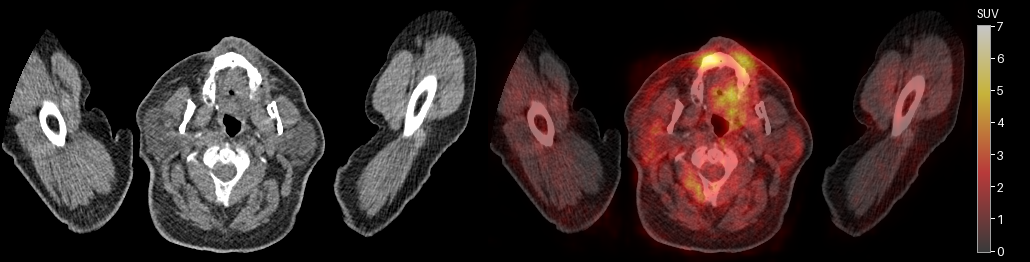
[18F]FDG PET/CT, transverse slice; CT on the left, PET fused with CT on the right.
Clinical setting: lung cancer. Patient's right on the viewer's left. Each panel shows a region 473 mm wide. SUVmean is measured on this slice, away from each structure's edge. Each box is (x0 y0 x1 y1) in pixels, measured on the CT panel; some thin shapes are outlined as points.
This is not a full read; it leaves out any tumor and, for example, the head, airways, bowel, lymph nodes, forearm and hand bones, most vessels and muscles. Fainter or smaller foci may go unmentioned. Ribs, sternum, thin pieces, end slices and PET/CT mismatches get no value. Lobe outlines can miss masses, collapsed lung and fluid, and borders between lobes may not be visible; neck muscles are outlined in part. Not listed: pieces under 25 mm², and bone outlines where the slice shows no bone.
Level of the upper cervical spine.
Left humerus (404 72 436 137): mean SUV 1.4. Right humerus, (40 101 65 146), mean SUV 1.3. The cervical vertebrae (parts of two levels) are at (203 147 217 166) and (237 148 248 166) and outline 221,150 233,151 245,167 230,188 227,204 218,199 217,185 212,176 224,183 230,182 237,176 238,170 234,162 224,162 220,158 and (188 153 196 159).
Focal uptake at the level of the upper neck, over 4 cm in front of the spine, near the midline, at (203 51 237 70): SUV up to 6.0 here. Focal uptake at the level of the upper neck, over 4 cm in front of the spine, left of the midline, at (243 51 268 79): SUV up to 5.3 here. There is a focus of increased uptake at the level of the upper neck, over 4 cm in front of the spine (SUV up to 5.3 here), at (224 82 259 128). A focus of increased uptake lies at the level of the upper neck, right of the midline, next to the spine, at (197 175 215 200); SUV up to 4.1 here.